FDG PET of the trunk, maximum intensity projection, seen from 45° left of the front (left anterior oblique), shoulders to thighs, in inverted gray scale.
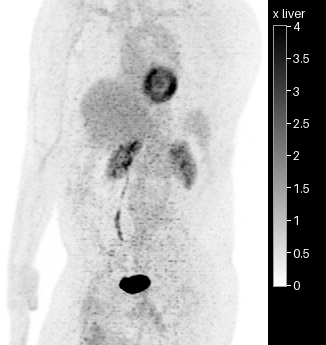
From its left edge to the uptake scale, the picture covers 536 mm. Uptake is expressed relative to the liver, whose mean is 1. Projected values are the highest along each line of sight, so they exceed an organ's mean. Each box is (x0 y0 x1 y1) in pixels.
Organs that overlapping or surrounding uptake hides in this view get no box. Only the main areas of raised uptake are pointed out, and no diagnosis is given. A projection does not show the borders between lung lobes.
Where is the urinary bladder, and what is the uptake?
At (116 273 152 295); peak above 4 times the liver's mean, the top of the scale.
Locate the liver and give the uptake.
At (74 77 157 157); projected value about 1.4 x the liver's mean.
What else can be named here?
Right kidney: (102 137 147 190); peak above 4 times the liver's mean, the top of the scale
Spleen: (173 104 213 152); projected value about 0.9 x the liver's mean
Heart: (111 56 179 107); peak above 4 times the liver's mean, the top of the scale
Left kidney: (160 138 200 196); peak uptake 3.5 times the liver's mean
Further areas of uptake project over the abdomen or pelvis at (113 210 123 240); peak uptake 3.1 times the liver's mean.